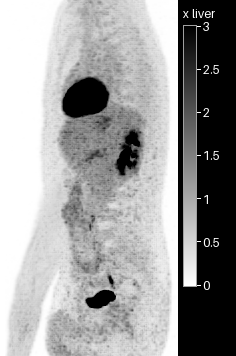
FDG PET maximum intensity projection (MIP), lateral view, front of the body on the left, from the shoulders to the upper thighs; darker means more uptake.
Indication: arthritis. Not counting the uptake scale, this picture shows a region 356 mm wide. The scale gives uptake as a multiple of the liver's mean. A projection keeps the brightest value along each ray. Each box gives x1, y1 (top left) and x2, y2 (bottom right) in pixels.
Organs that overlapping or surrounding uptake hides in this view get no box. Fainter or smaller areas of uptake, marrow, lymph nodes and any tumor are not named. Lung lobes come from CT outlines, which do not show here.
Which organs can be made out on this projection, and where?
| Structure | Location | Uptake |
|---|---|---|
| heart | x1=59 y1=62 x2=115 y2=119 | peak above 3 times the liver's mean, the top of the scale |
| urinary bladder | x1=81 y1=285 x2=117 y2=309 | peak above 3 times the liver's mean, the top of the scale |
| kidney region | x1=106 y1=116 x2=145 y2=184 | peak above 3 times the liver's mean, the top of the scale |
Further increased uptake at x1=108 y1=277 x2=113 y2=284 (peak above 3 times the liver's mean, the top of the scale) lies outside the named organs, though on this projection it may overlap them. There is also increased uptake at x1=88 y1=149 x2=103 y2=159 on this projection (peak uptake 2.5 times the liver's mean).